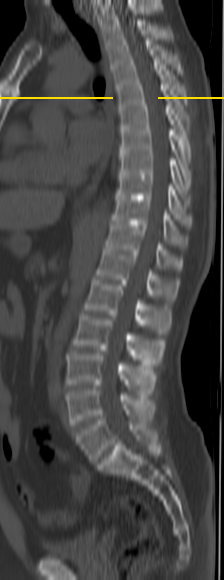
The yellow line on this side view shows where the following axial slice lies.
The line runs through the body of T5.
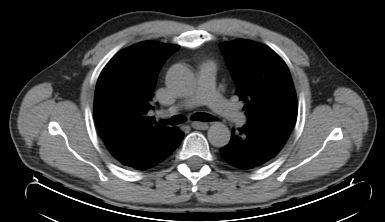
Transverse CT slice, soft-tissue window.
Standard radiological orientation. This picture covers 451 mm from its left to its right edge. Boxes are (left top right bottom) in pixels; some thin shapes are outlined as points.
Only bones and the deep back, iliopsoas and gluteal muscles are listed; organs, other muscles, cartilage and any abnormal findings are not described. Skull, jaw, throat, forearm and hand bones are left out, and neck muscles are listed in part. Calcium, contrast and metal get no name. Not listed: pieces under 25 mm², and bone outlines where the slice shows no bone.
Anatomy:
- Part of T4: (192 186 196 191)
- T5 vertebra: (180 133 209 159) and (178 167 209 183)
- Part of T6: (179 164 188 170) and (201 166 208 170)
- Left 3rd rib: (268 43 291 66)
- Left 4th rib: (296 100 304 138)
- Left 5th rib: (251 161 280 179)
- Right 3rd rib: (91 47 118 82)
- Right 4th rib: (86 110 97 149)
- Right 5th rib: (111 165 139 180)
- Sternum: (176 29 211 47)
- Left scapula: outline 335,128 339,128 341,131 342,136 339,139 328,140 316,155 289,170 282,180 278,179 285,171 317,152
- Right scapula: outline 51,122 55,122 59,125 66,137 69,147 81,158 91,163 100,170 106,178 105,180 100,178 98,171 91,164 78,158 69,149 62,135 50,133 48,127
- Left deep back muscles: (199 176 231 195)
- Right deep back muscles: (157 175 189 196)